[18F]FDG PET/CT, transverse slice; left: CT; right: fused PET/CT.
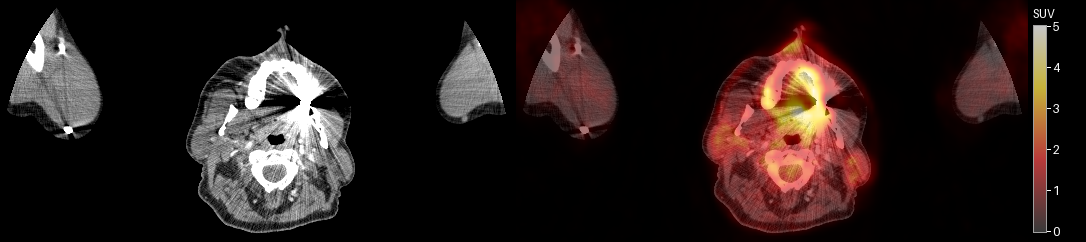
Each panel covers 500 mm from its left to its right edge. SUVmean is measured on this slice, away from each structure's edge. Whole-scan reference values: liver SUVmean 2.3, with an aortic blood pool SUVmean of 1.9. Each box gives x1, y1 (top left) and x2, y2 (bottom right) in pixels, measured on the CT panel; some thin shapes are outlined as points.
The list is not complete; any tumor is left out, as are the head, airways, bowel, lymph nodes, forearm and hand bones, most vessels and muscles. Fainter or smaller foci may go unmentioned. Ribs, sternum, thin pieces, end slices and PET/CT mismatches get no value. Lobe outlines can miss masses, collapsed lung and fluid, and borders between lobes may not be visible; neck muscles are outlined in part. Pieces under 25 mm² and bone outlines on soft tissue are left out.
Level of the upper cervical spine.
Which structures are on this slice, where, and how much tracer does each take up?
Anatomy and uptake:
- Right humerus: x1=26 y1=38 x2=43 y2=70; mean SUV 0.4
- Cervical vertebra: x1=249 y1=149 x2=297 y2=191; mean SUV 2.0
Increased uptake at the level of the upper neck, over 4 cm in front of the spine covers x1=258 y1=67 x2=311 y2=135 (SUV up to 4.9 here). Focal uptake at the level of the upper neck, over 4 cm in front of the spine, at x1=248 y1=87 x2=256 y2=107: SUV up to 4.0 here.